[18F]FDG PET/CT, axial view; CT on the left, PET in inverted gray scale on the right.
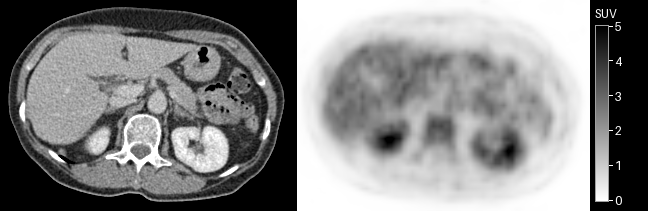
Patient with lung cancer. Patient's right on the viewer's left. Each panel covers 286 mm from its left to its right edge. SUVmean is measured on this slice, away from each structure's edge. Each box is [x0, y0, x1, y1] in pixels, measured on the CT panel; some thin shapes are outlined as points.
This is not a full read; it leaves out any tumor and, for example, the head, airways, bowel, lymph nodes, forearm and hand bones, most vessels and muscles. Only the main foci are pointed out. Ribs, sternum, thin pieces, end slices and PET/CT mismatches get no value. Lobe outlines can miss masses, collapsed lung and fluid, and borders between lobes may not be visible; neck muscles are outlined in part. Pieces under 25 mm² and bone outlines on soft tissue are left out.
Abdominal level.
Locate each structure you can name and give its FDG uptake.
| Structure | Location | Uptake |
|---|---|---|
| left adrenal gland | [174, 105, 190, 117] | - |
| right adrenal gland | [105, 107, 115, 112] | - |
| left kidney | [171, 125, 228, 172] | SUVmean about 3.3 |
| right kidney | [85, 125, 110, 154] | SUVmean about 4.0 |
| liver | [26, 33, 196, 143] | SUVmean about 2.3 |
| pancreas | outline 162,67 172,70 180,81 190,87 195,95 195,112 180,103 179,96 169,88 168,83 153,75 | SUVmean about 2.2 |
| stomach | [182, 45, 219, 80] | SUVmean about 1.8 |
| aorta | [148, 92, 167, 112] | SUVmean about 2.2 |
| inferior vena cava | [109, 95, 135, 108] | - |
| portal and splenic vein | [114, 84, 142, 95] and [169, 89, 179, 101] | - |
| left deep back muscles | [142, 167, 199, 192] | SUVmean about 0.9 |
| right deep back muscles | [76, 162, 133, 185] | SUVmean about 0.8 |
| left psoas | [162, 141, 167, 152] | - |
| vertebra | [114, 115, 161, 172] | SUVmean about 3.0 |
| right ribs | [20, 101, 24, 120] and [49, 150, 62, 160] | - |
| left ribs | [263, 119, 269, 137] and [220, 166, 238, 175] | - |
Increased uptake in or close to the left kidney lies at [205, 142, 218, 158]; peak over SUV 5, where the scale ends. On PET there is increased uptake at [83, 133, 103, 147], in or next to the right kidney (peak over SUV 5, where the scale ends).